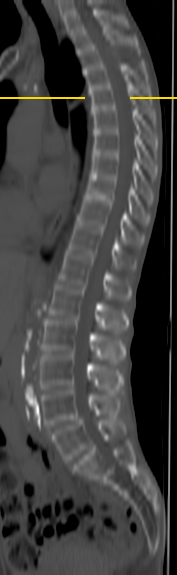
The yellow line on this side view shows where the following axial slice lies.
Level: T5.
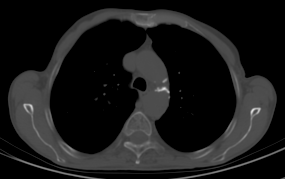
Axial CT, bone window.
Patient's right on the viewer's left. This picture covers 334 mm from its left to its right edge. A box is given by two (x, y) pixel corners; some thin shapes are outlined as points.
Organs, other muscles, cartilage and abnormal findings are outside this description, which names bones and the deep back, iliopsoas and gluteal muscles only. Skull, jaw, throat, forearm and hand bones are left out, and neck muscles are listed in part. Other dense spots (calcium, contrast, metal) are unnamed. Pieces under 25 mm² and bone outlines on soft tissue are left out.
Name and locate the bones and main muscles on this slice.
T5 at (124, 111)-(151, 135) and (124, 141)-(159, 156). The left rib 2 is at (185, 22)-(200, 33). Left rib 3: (232, 72)-(239, 96). Left rib 4 at (224, 121)-(235, 138). The left rib 5 is at (192, 148)-(210, 158). Right rib 3 at (49, 64)-(59, 86). Right rib 4: (45, 110)-(52, 129). Right rib 5 at (60, 142)-(77, 157). Sternum: (133, 13)-(156, 26). Left scapula: outline (255, 107) (259, 107) (260, 110) (252, 118) (251, 127) (247, 134) (242, 140) (231, 147) (222, 159) (217, 157) (235, 144) (246, 133) (250, 124) (250, 111). Right scapula at outline (25, 103) (29, 103) (33, 107) (33, 123) (39, 135) (63, 160) (58, 160) (54, 151) (37, 135) (32, 125) (31, 116) (23, 106). Left paraspinal muscles: (142, 151)-(165, 164). The right paraspinal muscles are at (111, 150)-(133, 163).